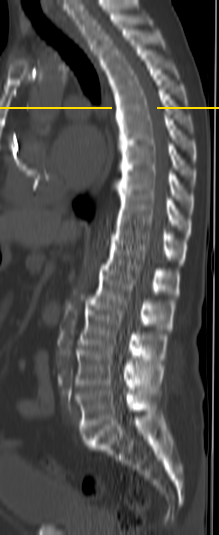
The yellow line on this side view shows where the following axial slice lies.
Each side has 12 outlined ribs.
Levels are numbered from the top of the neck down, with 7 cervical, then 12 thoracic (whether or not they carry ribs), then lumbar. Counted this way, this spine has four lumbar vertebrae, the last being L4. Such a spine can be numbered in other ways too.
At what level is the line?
The slice is at T6.
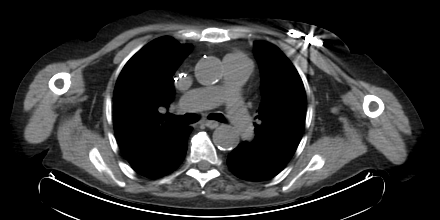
Transverse CT slice, soft-tissue window.
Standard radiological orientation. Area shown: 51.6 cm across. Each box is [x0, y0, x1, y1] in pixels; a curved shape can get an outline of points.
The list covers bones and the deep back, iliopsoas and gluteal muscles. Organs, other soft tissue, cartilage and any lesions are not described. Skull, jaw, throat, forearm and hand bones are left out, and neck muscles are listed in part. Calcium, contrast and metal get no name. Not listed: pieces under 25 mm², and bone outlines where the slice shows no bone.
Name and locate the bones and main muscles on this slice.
| Structure | Location |
|---|---|
| T6 vertebra | [190, 132, 216, 163] and [187, 170, 219, 185] |
| left 3rd rib | [296, 66, 309, 92] |
| left 4th rib | [306, 108, 311, 126] |
| left 5th rib | [297, 137, 306, 155] |
| left 6th rib | [267, 168, 290, 185] |
| right 3rd rib | [116, 47, 139, 74] |
| right 4th rib | [106, 99, 110, 123] |
| right 5th rib | [109, 134, 116, 152] |
| right 6th rib | [119, 163, 133, 178] |
| sternum | [197, 28, 230, 42] |
| left humerus | [363, 94, 383, 117] |
| right humerus | [49, 72, 70, 93] |
| left scapula | outline 316,154 323,158 322,165 319,168 308,170 301,174 287,188 285,194 284,187 307,166 |
| right scapula | outline 93,148 96,148 111,172 123,182 122,185 108,173 96,167 90,157 |
| left deep back muscles | [207, 179, 233, 193] |
| right deep back muscles | [172, 177, 198, 192] |